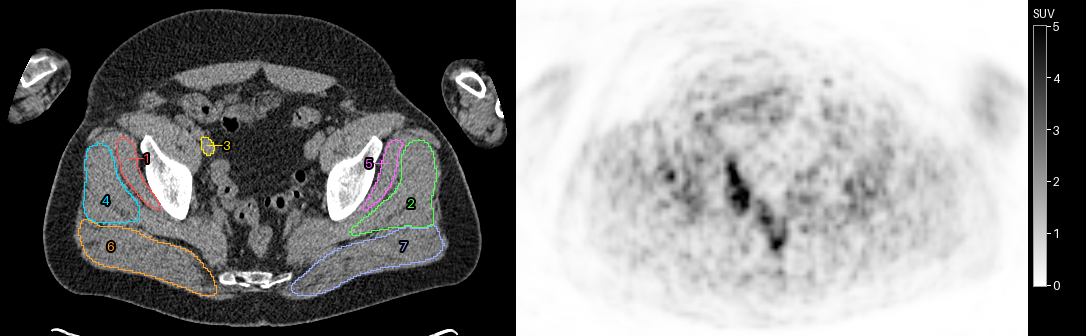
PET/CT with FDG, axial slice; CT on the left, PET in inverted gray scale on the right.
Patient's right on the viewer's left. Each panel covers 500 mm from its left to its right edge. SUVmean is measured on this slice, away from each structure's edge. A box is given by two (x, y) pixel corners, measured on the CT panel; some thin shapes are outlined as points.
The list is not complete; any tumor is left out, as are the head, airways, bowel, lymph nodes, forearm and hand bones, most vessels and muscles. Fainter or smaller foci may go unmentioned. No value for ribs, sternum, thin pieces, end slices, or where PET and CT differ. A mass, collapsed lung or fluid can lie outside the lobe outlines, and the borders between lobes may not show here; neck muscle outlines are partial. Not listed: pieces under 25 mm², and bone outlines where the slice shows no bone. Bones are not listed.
Pelvic level.
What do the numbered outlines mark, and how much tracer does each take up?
1: right gluteus minimus, SUVmean 1.2
2: left gluteus medius, SUVmean 0.9
3: right external iliac vein
4: right gluteus medius, SUVmean 1.0
5: left gluteus minimus, SUVmean 1.0
6: right gluteus maximus, SUVmean 0.8
7: left gluteus maximus, SUVmean 0.8
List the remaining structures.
Left external iliac artery: (315, 131)-(325, 142)
Right external iliac artery: (191, 125)-(203, 138)
Left external iliac vein: (304, 137)-(320, 158); SUVmean 1.2
Left iliopsoas: (320, 114)-(393, 165); SUVmean 1.0
Right iliopsoas: (131, 116)-(197, 165); SUVmean 1.2
There is increased uptake outside the named organs at (212, 163)-(232, 208) and (257, 238)-(265, 249) (brightest of these: peak above SUV 5, the top of the scale).